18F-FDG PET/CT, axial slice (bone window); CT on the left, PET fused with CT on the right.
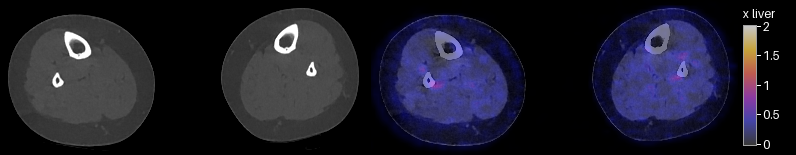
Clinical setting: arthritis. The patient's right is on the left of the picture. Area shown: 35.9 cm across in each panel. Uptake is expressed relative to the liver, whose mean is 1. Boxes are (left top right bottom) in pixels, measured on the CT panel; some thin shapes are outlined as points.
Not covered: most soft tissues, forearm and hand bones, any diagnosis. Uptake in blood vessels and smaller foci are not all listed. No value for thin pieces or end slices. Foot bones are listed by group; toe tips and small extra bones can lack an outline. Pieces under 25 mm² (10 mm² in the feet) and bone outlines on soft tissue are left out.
The slice passes through the lower legs.
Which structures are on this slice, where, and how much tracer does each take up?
[{"structure": "left fibula", "location": "(306 60 316 76)"}, {"structure": "right fibula", "location": "(51 72 63 87)"}, {"structure": "left tibia", "location": "(274 23 299 54)", "uptake": "mean uptake 0.1 times the liver's"}, {"structure": "right tibia", "location": "(64 31 90 59)", "uptake": "mean uptake 0.2 times the liver's"}]